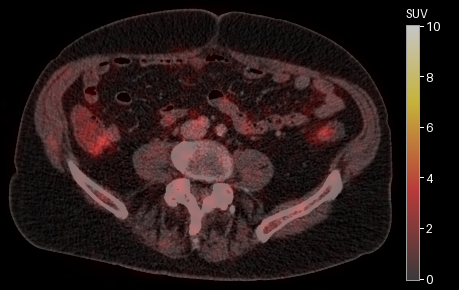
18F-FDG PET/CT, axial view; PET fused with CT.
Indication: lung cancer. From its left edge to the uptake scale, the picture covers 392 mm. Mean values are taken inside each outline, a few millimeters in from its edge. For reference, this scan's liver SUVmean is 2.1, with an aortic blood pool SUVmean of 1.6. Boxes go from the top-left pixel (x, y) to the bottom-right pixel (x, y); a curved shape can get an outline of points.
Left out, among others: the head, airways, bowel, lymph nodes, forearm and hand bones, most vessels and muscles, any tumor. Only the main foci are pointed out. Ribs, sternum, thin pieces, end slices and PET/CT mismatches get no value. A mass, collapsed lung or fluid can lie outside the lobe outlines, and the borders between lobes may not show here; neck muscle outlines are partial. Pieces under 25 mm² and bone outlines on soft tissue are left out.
Level of the iliac crests.
Left common iliac artery at (216, 124) to (226, 135). Right common iliac artery: (197, 116) to (209, 127). Right common iliac vein: (187, 124) to (193, 130). The inferior vena cava is at (182, 121) to (204, 138). Left deep back muscles (204, 221) to (249, 260): SUVmean 0.6. The right deep back muscles are at (133, 207) to (187, 255), SUVmean 0.6. Left gluteus medius (277, 202) to (332, 238): SUVmean 0.7. Right gluteus medius: (77, 191) to (96, 207). Left psoas, (236, 150) to (270, 187), SUVmean 0.8. Right psoas, (134, 141) to (170, 180), SUVmean 0.9. Left ilium, outline (334, 168) (341, 177) (341, 189) (337, 195) (274, 230) (263, 243) (257, 240) (254, 230) (264, 219) (301, 204) (317, 193), SUVmean 1.3. Right ilium outline (68, 157) (94, 184) (126, 207) (126, 218) (116, 217) (74, 180): SUVmean 1.1. The vertebrae (parts of two levels) are at (179, 144) to (203, 172) and (167, 179) to (189, 193) and (213, 184) to (232, 199) and (170, 188) to (200, 233) and (202, 193) to (227, 210) and (209, 197) to (216, 205), SUVmean 1.2.